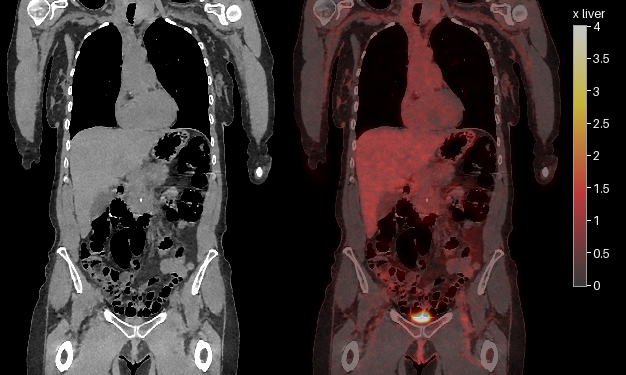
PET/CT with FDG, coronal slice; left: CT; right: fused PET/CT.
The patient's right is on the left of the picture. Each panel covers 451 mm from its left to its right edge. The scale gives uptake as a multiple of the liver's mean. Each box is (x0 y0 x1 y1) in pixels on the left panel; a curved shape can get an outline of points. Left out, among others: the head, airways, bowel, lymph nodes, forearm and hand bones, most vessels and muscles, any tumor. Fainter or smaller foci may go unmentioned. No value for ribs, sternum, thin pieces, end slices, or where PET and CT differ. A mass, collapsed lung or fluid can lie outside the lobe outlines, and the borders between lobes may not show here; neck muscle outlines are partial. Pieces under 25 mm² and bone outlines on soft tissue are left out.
The plane lies in the front part of the trunk.
Urinary bladder: (125 316 142 323). Gallbladder (89 190 112 218): mean uptake 0.6 times the liver's. Liver (70 125 163 236): here 1.0 times the whole liver's mean. The left lower lobe is at (172 96 209 136), mean uptake 0.1 times the liver's. The right lower lobe is at (70 127 82 135). The right middle lobe is at (69 85 118 130), mean uptake 0.1 times the liver's. Left upper lobe (143 17 207 111): mean uptake 0.1 times the liver's. Right upper lobe (73 22 120 88): mean uptake 0.1 times the liver's. The pancreas is at (129 164 165 183), mean uptake 0.8 times the liver's. The stomach is at (154 129 189 160), mean uptake 0.3 times the liver's. Left thyroid lobe, (134 0 142 21), mean uptake 0.5 times the liver's. Right thyroid lobe at (122 0 127 13). Myocardium outline 153,89 162,89 169,92 177,102 176,118 166,128 154,128 144,118 141,102 147,107 150,118 158,125 164,125 171,121 174,114 172,100 164,94 150,95 149,92: mean uptake 0.5 times the liver's. The right atrium is at (113 86 133 126), mean uptake 0.8 times the liver's. Left ventricle, (142 92 173 124), mean uptake 0.7 times the liver's. Right ventricle, (130 100 152 129), mean uptake 0.8 times the liver's. The aorta is at (122 47 145 96), mean uptake 0.8 times the liver's. Left external iliac or femoral artery: (173 290 178 301). Right external iliac or femoral artery: (96 287 100 294). The left external iliac or femoral vein is at (169 295 178 320). Right external iliac or femoral vein at (98 295 102 303). Pulmonary artery (139 62 155 86): mean uptake 0.8 times the liver's. Left gluteus medius, (207 266 221 299), mean uptake 0.2 times the liver's. Right gluteus medius, (49 269 61 299), mean uptake 0.2 times the liver's. Left gluteus minimus, (201 266 211 301), mean uptake 0.2 times the liver's. Right gluteus minimus (60 257 70 294): mean uptake 0.2 times the liver's. Left iliopsoas, (179 267 199 331), mean uptake 0.3 times the liver's. Right iliopsoas (71 271 96 328): mean uptake 0.3 times the liver's. Left pubic bone, (136 311 165 336), mean uptake 0.5 times the liver's. The left ilium is at outline 210,249 216,250 217,254 205,265 198,288 195,293 192,293 193,281, mean uptake 0.3 times the liver's. The right pubic bone is at outline 105,309 112,312 118,319 135,326 135,335 127,336 112,321 105,318 103,314, mean uptake 0.5 times the liver's. The right ilium is at outline 60,246 64,247 68,258 72,262 80,281 80,291 77,291 73,284 68,262 57,251 57,247, mean uptake 0.3 times the liver's. Left femur, (194 339 211 370), mean uptake 0.3 times the liver's. The right femur is at (56 340 72 370), mean uptake 0.2 times the liver's. The left humerus is at (226 4 240 20) and (257 167 261 175). Right humerus (27 0 49 24): mean uptake 0.2 times the liver's. Left scapula (204 0 228 24): mean uptake 0.3 times the liver's. The right scapula is at (50 0 66 18). Right ribs at (98 21 107 28) and (84 32 89 39) and (76 51 79 58) and (71 69 73 75) and (68 86 70 94) and (68 102 72 110) and (65 119 69 129) and (66 141 69 150) and (64 157 67 166) and (63 175 66 181). Left ribs: (165 19 174 24) and (184 29 190 33) and (198 42 202 49) and (203 59 207 65) and (208 77 210 84) and (208 95 211 104) and (209 115 213 123) and (211 137 213 145) and (212 156 214 164).